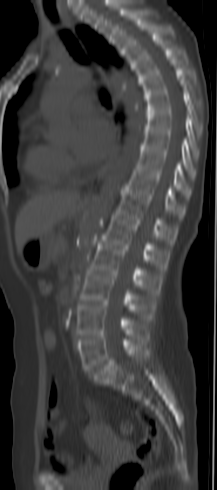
CT, curved sagittal reformat along the spine, bone window.
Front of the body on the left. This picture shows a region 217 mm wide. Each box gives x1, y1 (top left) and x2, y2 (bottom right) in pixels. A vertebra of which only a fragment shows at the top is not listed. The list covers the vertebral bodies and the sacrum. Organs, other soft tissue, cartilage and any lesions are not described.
Vertebral levels from the top down:
- C7: x1=74 y1=4 x2=87 y2=14
- T1: x1=87 y1=13 x2=101 y2=24
- T2: x1=99 y1=23 x2=115 y2=36
- T3: x1=115 y1=33 x2=132 y2=49
- T4: x1=126 y1=45 x2=144 y2=61
- T5: x1=136 y1=59 x2=156 y2=76
- T6: x1=143 y1=75 x2=163 y2=94
- T7: x1=147 y1=95 x2=169 y2=110
- T8: x1=148 y1=115 x2=170 y2=129
- T9: x1=143 y1=130 x2=169 y2=149
- T10: x1=138 y1=154 x2=164 y2=174
- T11: x1=129 y1=175 x2=155 y2=194
- T12: x1=118 y1=195 x2=147 y2=219
- L1: x1=107 y1=220 x2=135 y2=245
- L2: x1=93 y1=248 x2=122 y2=270
- L3: x1=82 y1=275 x2=113 y2=299
- L4: x1=77 y1=305 x2=106 y2=334
- L5: x1=79 y1=340 x2=106 y2=366
- Sacrum and coccyx: x1=94 y1=360 x2=188 y2=479